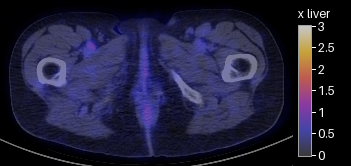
18F-FDG PET/CT, axial view; PET fused with CT.
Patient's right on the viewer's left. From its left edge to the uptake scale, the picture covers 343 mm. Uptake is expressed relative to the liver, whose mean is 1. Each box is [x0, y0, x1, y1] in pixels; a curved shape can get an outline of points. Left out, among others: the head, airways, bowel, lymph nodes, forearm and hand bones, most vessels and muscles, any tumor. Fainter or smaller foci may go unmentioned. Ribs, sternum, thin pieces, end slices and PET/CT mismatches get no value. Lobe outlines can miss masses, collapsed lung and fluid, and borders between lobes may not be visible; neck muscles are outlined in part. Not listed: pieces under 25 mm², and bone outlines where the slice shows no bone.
Pelvic level.
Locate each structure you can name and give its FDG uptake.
Anatomy and uptake:
Left gluteus maximus: [190, 91, 251, 134]; mean uptake 0.2 times the liver's
Right gluteus maximus: [46, 95, 107, 136]; mean uptake 0.3 times the liver's
Left iliopsoas: [217, 54, 223, 59]
Left inferior pubic (ischiopubic) ramus and ischium: outline 172,71 201,96 201,103 195,103 183,95 173,78
Left femur: [222, 54, 257, 81]; mean uptake 0.2 times the liver's
Right femur: [36, 57, 66, 86]; mean uptake 0.2 times the liver's